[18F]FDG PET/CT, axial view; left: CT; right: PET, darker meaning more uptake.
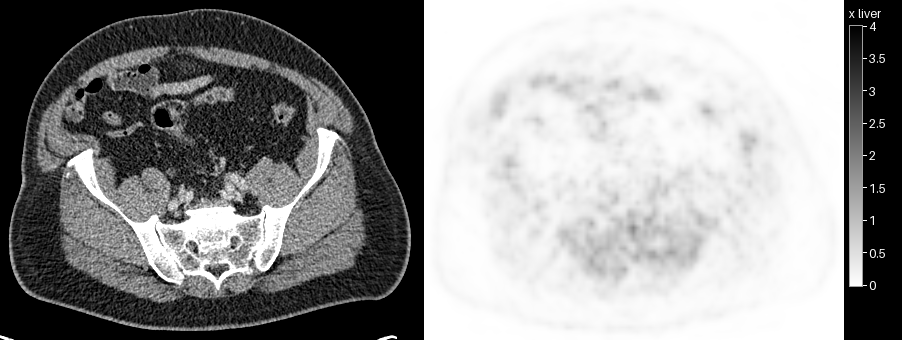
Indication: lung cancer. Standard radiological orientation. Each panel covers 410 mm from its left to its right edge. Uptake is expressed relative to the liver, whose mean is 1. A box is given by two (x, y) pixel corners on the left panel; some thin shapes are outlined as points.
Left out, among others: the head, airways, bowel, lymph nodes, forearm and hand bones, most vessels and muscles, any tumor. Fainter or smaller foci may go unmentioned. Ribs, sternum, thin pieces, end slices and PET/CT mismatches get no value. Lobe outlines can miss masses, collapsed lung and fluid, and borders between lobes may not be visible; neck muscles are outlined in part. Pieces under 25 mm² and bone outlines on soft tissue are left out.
Pelvis.
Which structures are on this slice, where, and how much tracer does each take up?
| Structure | Location | Uptake |
|---|---|---|
| left iliac artery | (232, 174)-(248, 190) | - |
| right iliac artery | (169, 200)-(177, 210) | - |
| left iliac vein | (222, 186)-(243, 202) | - |
| right iliac vein | (178, 192)-(184, 203) | - |
| left deep back muscles | (225, 275)-(248, 293) | mean uptake 0.3 times the liver's |
| right deep back muscles | (185, 277)-(212, 296) | mean uptake 0.3 times the liver's |
| left gluteus maximus | outline (352, 221) (360, 224) (361, 239) (348, 262) (285, 287) (269, 288) (265, 285) (265, 280) (284, 264) (314, 251) | mean uptake 0.2 times the liver's |
| right gluteus maximus | outline (62, 238) (75, 241) (116, 266) (154, 278) (163, 284) (168, 296) (160, 299) (142, 296) (82, 270) (68, 259) (62, 248) | mean uptake 0.2 times the liver's |
| left gluteus medius | (286, 151)-(354, 250) | mean uptake 0.3 times the liver's |
| right gluteus medius | (59, 184)-(143, 262) | mean uptake 0.3 times the liver's |
| left iliopsoas | (247, 129)-(318, 203) | mean uptake 0.3 times the liver's |
| right iliopsoas | (96, 161)-(169, 219) | mean uptake 0.3 times the liver's |
| left ilium | outline (318, 127) (337, 134) (328, 165) (292, 206) (283, 226) (277, 256) (266, 270) (259, 270) (255, 258) (265, 234) (264, 207) (283, 206) (312, 177) (319, 160) | mean uptake 0.8 times the liver's |
| right ilium | outline (87, 149) (92, 149) (92, 165) (103, 193) (141, 223) (155, 217) (155, 234) (174, 261) (175, 271) (180, 274) (178, 282) (159, 276) (150, 265) (133, 227) (114, 208) (88, 190) (76, 167) (68, 165) (72, 158) | mean uptake 0.8 times the liver's |
| sacrum | (156, 206)-(263, 290) | mean uptake 0.9 times the liver's |